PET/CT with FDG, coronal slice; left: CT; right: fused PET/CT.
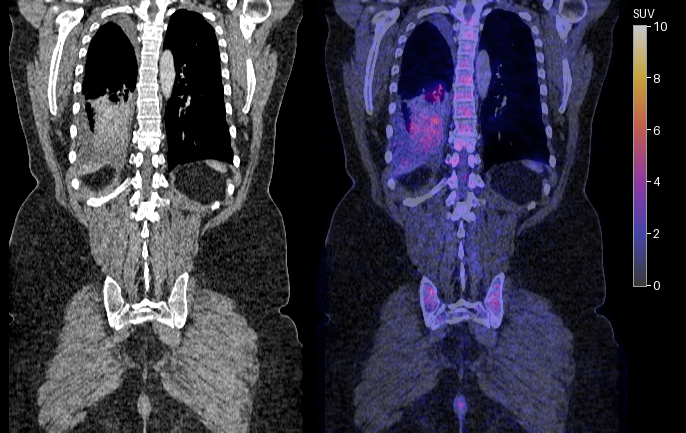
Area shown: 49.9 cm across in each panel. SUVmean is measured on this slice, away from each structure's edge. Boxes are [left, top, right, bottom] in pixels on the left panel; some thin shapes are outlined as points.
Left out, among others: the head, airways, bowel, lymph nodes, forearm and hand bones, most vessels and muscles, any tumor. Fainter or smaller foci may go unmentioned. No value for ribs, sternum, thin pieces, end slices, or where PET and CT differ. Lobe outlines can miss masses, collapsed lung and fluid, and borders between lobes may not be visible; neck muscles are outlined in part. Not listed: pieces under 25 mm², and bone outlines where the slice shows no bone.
The plane lies in the back part of the trunk.
Liver at [77, 159, 105, 173]. Left lower lobe [163, 41, 231, 168]: SUVmean 0.5. The right lower lobe is at outline 134,66 134,89 126,81 120,81 117,85 104,87 100,93 94,93 84,98 85,94 100,84 111,81 117,75 128,71, SUVmean 1.0. The left upper lobe is at [165, 9, 219, 74], SUVmean 0.5. Right upper lobe [82, 19, 135, 95]: SUVmean 0.7. Spleen at [205, 159, 227, 171]. Aorta, [159, 49, 174, 98], SUVmean 1.6. Left deep back muscles [149, 210, 196, 299]: SUVmean 0.9. Right deep back muscles [89, 206, 142, 301]: SUVmean 0.9. The left gluteus maximus is at [164, 292, 254, 432], SUVmean 0.8. Right gluteus maximus, [47, 285, 119, 425], SUVmean 0.6. Left gluteus medius at [190, 277, 203, 291]. Left ilium [168, 272, 187, 327]: SUVmean 2.7. Right ilium [104, 276, 122, 323]: SUVmean 2.6. Sacrum [115, 298, 173, 329]: SUVmean 2.0. The right clavicle is at [66, 0, 81, 3]. Left humerus, [242, 0, 270, 21], SUVmean 0.7. Right humerus: [52, 6, 56, 10]. Left scapula [243, 56, 254, 111] and [239, 13, 254, 40] and [227, 0, 235, 8]: SUVmean 1.5. Right scapula, outline 78,7 82,9 81,18 69,30 62,43 54,84 55,111 52,113 49,108 48,84 51,58 58,36 58,22 56,19 64,9 77,9 and [46, 0, 56, 3], SUVmean 1.3. Vertebrae (parts of 17 levels) [140, 0, 148, 8] and [156, 0, 174, 6] and [133, 6, 165, 25] and [141, 26, 162, 40] and [141, 41, 160, 55] and [140, 56, 157, 70] and [138, 71, 157, 87] and [136, 88, 157, 102] and [136, 103, 160, 117] and [136, 120, 160, 136] and [138, 139, 159, 153] and [135, 154, 142, 166] and [152, 156, 157, 166] and [132, 172, 139, 186] and [152, 172, 158, 186] and [129, 191, 137, 205] and [135, 193, 168, 220] and [130, 212, 134, 218] and [154, 212, 159, 220] and [140, 221, 148, 235] and [142, 242, 146, 258] and [144, 262, 146, 276] and [145, 279, 148, 288]: SUVmean 2.9. Right ribs at [101, 6, 131, 18] and [90, 22, 97, 31] and [137, 22, 141, 29] and [82, 36, 89, 42] and [79, 49, 85, 57] and [75, 66, 81, 74] and [74, 82, 79, 93] and [73, 103, 78, 113] and [70, 126, 75, 136] and [133, 131, 136, 141] and [68, 150, 75, 162] and [130, 154, 134, 162] and [72, 178, 76, 188] and outline 127,178 129,180 128,185 114,196 110,196 99,205 87,203 88,199 104,199 115,191. The left ribs are at [166, 9, 173, 14] and [204, 13, 213, 20] and [163, 24, 165, 29] and [216, 26, 221, 35] and [218, 39, 225, 46] and [220, 52, 227, 63] and [222, 69, 228, 78] and [224, 84, 229, 95] and [226, 103, 231, 113] and [230, 126, 235, 136] and [159, 154, 163, 162] and [233, 156, 238, 166] and [160, 174, 167, 186] and [229, 184, 234, 194] and [212, 202, 218, 209].
A focus of increased uptake lies in the chest, right of the midline, at [116, 92, 125, 100]; peak SUV 4.3 in this picture.